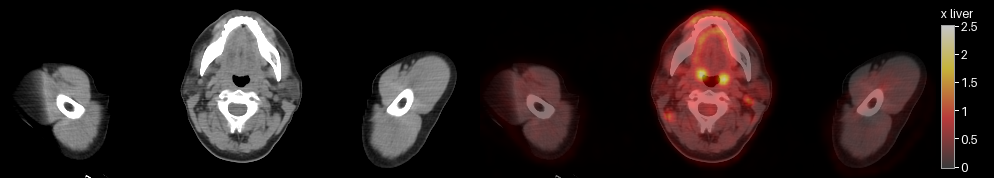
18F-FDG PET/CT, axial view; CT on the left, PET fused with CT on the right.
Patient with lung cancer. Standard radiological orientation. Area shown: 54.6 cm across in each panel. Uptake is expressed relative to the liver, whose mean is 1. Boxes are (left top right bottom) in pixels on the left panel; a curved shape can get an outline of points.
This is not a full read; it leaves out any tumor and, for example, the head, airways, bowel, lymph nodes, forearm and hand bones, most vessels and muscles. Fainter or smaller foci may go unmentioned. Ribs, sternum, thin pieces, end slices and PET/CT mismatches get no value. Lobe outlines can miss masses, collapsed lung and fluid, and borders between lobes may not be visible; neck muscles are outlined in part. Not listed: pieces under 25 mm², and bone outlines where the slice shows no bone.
Level of the upper cervical spine.
Structures:
Left humerus: (388 89 413 115); mean uptake 0.3 times the liver's
Right humerus: (57 95 83 117); mean uptake 0.2 times the liver's
Cervical vertebra: (218 91 258 131)
There is a focus of increased uptake at the level of the upper neck, near the midline, in front of the spine (peak uptake 2.2 times the liver's mean), at (227 69 236 79). There is a focus of increased uptake at the level of the upper neck, left of the midline, in front of the spine (peak uptake 2.2 times the liver's mean), at (248 74 258 84).